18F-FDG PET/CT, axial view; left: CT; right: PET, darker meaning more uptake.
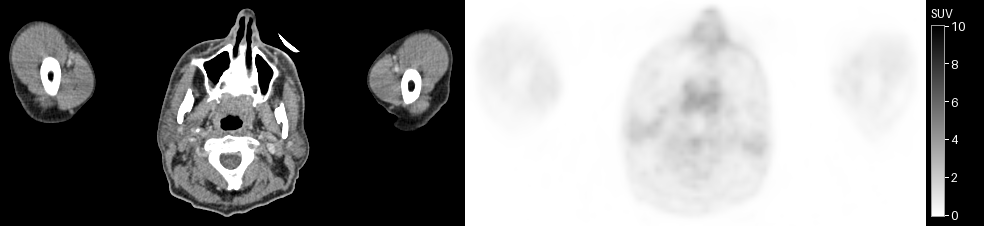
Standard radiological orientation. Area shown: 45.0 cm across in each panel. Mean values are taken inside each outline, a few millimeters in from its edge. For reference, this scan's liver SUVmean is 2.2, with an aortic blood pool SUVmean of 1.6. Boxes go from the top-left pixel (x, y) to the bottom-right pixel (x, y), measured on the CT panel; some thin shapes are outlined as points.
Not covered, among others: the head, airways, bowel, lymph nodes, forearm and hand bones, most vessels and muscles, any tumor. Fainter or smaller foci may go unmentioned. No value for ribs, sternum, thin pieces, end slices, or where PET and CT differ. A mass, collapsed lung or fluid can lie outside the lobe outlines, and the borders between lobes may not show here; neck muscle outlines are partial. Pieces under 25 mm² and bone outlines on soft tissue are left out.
Level of the upper cervical spine.
Outlined structures:
Left humerus: (401, 68) to (420, 103); SUVmean 0.4
Right humerus: (41, 57) to (60, 95); SUVmean 0.4
Cervical vertebra: (204, 135) to (257, 188); SUVmean 2.0
Focal uptake at the level of the upper neck, near the midline, in front of the spine, at (220, 92) to (252, 108): peak SUV 3.6 in this picture.